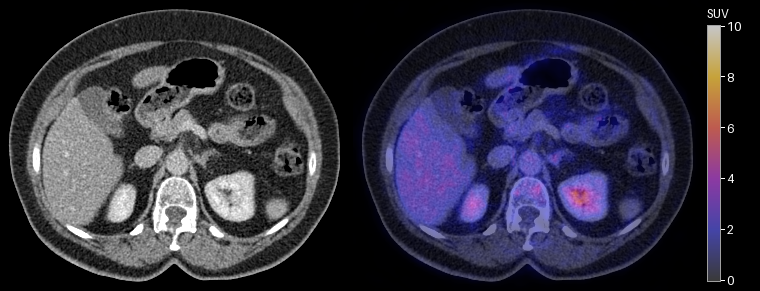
18F-FDG PET/CT, axial slice; left: CT; right: fused PET/CT.
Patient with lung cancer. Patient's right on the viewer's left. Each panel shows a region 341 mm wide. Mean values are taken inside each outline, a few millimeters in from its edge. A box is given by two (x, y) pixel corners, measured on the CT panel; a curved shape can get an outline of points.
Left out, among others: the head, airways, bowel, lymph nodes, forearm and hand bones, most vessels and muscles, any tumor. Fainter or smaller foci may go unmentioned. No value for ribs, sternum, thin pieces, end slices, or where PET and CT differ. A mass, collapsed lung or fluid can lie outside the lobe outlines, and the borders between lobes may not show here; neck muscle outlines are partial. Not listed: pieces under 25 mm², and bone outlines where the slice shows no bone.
Abdominal level.
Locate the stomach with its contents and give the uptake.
At (136, 57)-(224, 117); mean SUV 0.9.
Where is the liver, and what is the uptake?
At (42, 97)-(124, 225) and (132, 66)-(171, 88); mean SUV 2.4.
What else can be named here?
Pancreas: (158, 109)-(195, 139); mean SUV 1.8
Left paraspinal muscles: (182, 231)-(243, 265); mean SUV 0.9
Aorta: (165, 151)-(189, 174); mean SUV 2.3
Right paraspinal muscles: (107, 232)-(168, 262); mean SUV 0.8
Right kidney: (109, 184)-(135, 220); mean SUV 3.0
Spleen: (264, 198)-(289, 220)
Vertebrae (parts of two levels): (153, 177)-(196, 232) and (177, 223)-(189, 233) and (170, 237)-(178, 250); mean SUV 2.3
Gallbladder: (78, 88)-(124, 137); mean SUV 1.2
Left ribs: (310, 154)-(315, 174) and (266, 220)-(286, 234) and (210, 226)-(221, 236)
IVC: (135, 146)-(161, 168); mean SUV 1.7
Portal or splenic vein: (178, 120)-(206, 140)
Right ribs: (33, 149)-(38, 171) and (132, 225)-(142, 234) and (68, 226)-(91, 237)
Left kidney: (204, 172)-(252, 222); mean SUV 3.2
Left adrenal: (195, 151)-(215, 168)
On PET there is increased uptake at (216, 188)-(237, 206), in or next to the left kidney (SUV up to 5.8 here).